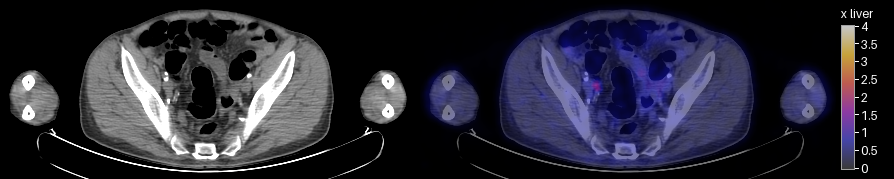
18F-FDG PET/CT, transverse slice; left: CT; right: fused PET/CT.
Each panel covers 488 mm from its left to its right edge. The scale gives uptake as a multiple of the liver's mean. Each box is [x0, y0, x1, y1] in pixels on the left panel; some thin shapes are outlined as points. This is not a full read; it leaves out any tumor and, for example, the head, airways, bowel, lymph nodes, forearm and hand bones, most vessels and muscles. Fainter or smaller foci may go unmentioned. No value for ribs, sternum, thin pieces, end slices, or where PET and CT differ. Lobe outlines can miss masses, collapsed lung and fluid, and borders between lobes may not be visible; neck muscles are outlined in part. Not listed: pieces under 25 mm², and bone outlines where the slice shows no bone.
Pelvic level.
[{"structure": "left iliac artery", "location": "[247, 74, 251, 79]"}, {"structure": "right iliac artery", "location": "[163, 73, 167, 80]"}, {"structure": "left iliac vein", "location": "[240, 80, 250, 92]"}, {"structure": "right iliac vein", "location": "[163, 80, 172, 91]"}, {"structure": "left gluteus maximus", "location": "outline 315,112 316,121 306,134 256,154 243,155 269,130", "uptake": "mean uptake 0.3 times the liver's"}, {"structure": "right gluteus maximus", "location": "outline 97,109 141,130 167,147 172,156 158,156 108,134 95,119 94,113", "uptake": "mean uptake 0.3 times the liver's"}, {"structure": "left gluteus medius", "location": "outline 310,51 319,55 324,67 324,96 318,110 268,124 280,107 306,82 310,73", "uptake": "mean uptake 0.3 times the liver's"}, {"structure": "right gluteus medius", "location": "outline 101,48 106,51 105,69 111,86 148,121 148,126 96,108 92,103 88,87 89,72 93,56", "uptake": "mean uptake 0.4 times the liver's"}, {"structure": "left gluteus minimus", "location": "outline 304,50 309,51 304,80 288,99 276,104 277,97 295,73 298,54", "uptake": "mean uptake 0.3 times the liver's"}, {"structure": "right gluteus minimus", "location": "outline 111,45 116,48 121,74 138,99 140,108 134,106 113,82 108,68", "uptake": "mean uptake 0.4 times the liver's"}, {"structure": "left iliopsoas", "location": "outline 287,39 291,42 289,51 267,80 256,87 252,82 256,70", "uptake": "mean uptake 0.3 times the liver's"}, {"structure": "right iliopsoas", "location": "outline 125,41 131,42 156,69 160,79 157,88 145,80 127,50", "uptake": "mean uptake 0.4 times the liver's"}, {"structure": "left ilium", "location": "outline 290,52 294,53 294,60 287,83 245,138 246,122 243,119 249,114 255,94 272,77", "uptake": "mean uptake 0.4 times the liver's"}, {"structure": "right ilium", "location": "outline 121,47 128,52 140,75 164,105 168,118 167,137 159,133 127,82 122,67", "uptake": "mean uptake 0.5 times the liver's"}, {"structure": "sacrum", "location": "[193, 143, 217, 159] and [222, 137, 240, 155] and [171, 136, 187, 153]", "uptake": "mean uptake 0.4 times the liver's"}]